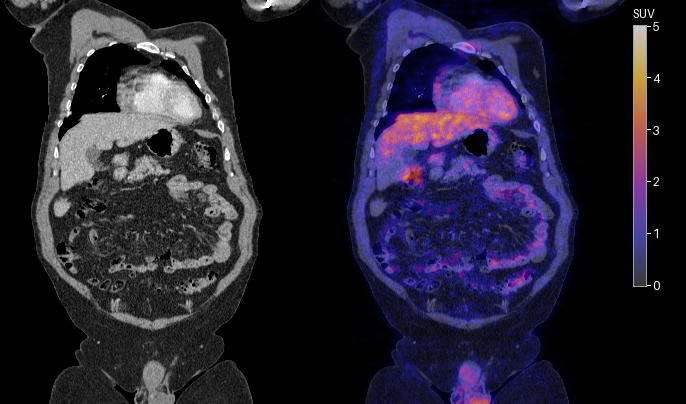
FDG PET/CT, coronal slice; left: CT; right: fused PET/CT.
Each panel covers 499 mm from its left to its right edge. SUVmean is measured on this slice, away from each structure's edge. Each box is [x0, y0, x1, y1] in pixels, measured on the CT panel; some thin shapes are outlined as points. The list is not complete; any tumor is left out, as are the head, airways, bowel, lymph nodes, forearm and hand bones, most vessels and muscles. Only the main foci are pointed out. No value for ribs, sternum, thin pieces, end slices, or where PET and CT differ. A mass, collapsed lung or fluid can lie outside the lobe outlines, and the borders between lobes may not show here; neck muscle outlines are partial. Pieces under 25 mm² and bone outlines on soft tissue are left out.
The plane lies in the front part of the trunk.
Outlined structures:
- Gallbladder: [85, 147, 105, 170]; mean SUV 0.9
- Liver: [59, 113, 170, 191] and [53, 199, 69, 216]; mean SUV 2.1
- Lower lobe of the right lung: [59, 129, 67, 137]
- Middle lobe of the right lung: [60, 71, 118, 129]; mean SUV 0.5
- Upper lobe of the left lung: outline 162,61 175,62 203,94 207,106 204,105 202,98 190,86 188,81 169,71 161,64
- Upper lobe of the right lung: [79, 44, 147, 80]; mean SUV 0.4
- Pancreas: [129, 155, 168, 181]; mean SUV 1.1
- Stomach with its contents: [145, 128, 182, 158]; mean SUV 0.4
- Heart muscle: [163, 82, 201, 123]; mean SUV 1.9
- Right atrium: [115, 76, 131, 109]; mean SUV 1.5
- Left ventricle: [172, 91, 196, 118]; mean SUV 2.1
- Right ventricle: [131, 71, 172, 116]; mean SUV 1.6
- Sternum: [137, 42, 157, 52]
- Right ribs: [108, 42, 114, 45] and [87, 49, 93, 55] and [77, 64, 82, 71] and [71, 83, 75, 88] and [66, 100, 70, 108] and [58, 119, 62, 126] and [54, 147, 57, 157]
- Left ribs: [183, 66, 189, 73] and [195, 80, 199, 86] and [205, 93, 209, 101] and [213, 109, 217, 116] and [218, 121, 223, 131] and [225, 147, 229, 156]